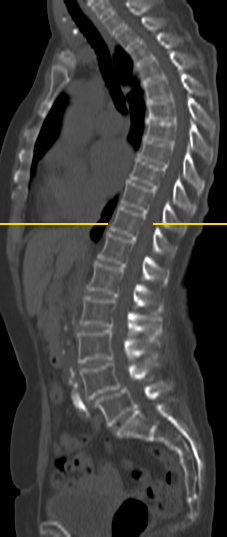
Sagittal CT along the spine; the yellow line, broken over the vertebra, marks the level of the next picture.
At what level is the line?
Level: T11.
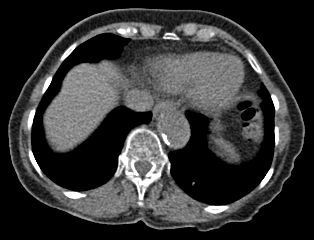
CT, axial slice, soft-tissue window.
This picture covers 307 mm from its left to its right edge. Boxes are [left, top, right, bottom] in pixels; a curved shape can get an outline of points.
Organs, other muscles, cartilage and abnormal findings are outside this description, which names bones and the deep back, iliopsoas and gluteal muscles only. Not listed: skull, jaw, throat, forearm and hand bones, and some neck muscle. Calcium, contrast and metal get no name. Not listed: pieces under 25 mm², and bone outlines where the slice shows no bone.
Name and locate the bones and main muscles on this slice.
| Structure | Location |
|---|---|
| part of T10 | [128, 176, 156, 200] |
| T11 vertebra | [123, 130, 167, 176] |
| left 6th rib | [248, 54, 260, 72] |
| left 7th rib | [272, 96, 277, 110] |
| left 8th rib | [275, 127, 277, 144] |
| left 9th rib | [258, 170, 271, 189] |
| left 10th rib | [204, 207, 227, 212] |
| right 6th rib | [61, 45, 74, 59] |
| right 7th rib | [43, 77, 51, 93] |
| right 8th rib | [27, 110, 34, 127] |
| right 9th rib | [29, 151, 42, 176] |
| right 10th rib | [64, 193, 85, 198] |
| right 11th rib | [117, 157, 123, 173] |
| left deep back muscles | [146, 187, 197, 220] |
| right deep back muscles | [86, 184, 136, 212] |